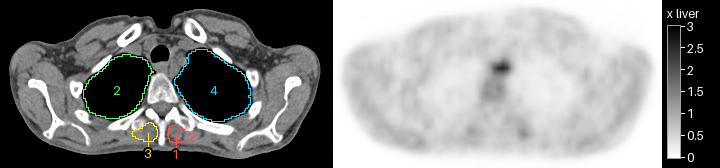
[18F]FDG PET/CT, transverse slice; CT on the left, PET in inverted gray scale on the right.
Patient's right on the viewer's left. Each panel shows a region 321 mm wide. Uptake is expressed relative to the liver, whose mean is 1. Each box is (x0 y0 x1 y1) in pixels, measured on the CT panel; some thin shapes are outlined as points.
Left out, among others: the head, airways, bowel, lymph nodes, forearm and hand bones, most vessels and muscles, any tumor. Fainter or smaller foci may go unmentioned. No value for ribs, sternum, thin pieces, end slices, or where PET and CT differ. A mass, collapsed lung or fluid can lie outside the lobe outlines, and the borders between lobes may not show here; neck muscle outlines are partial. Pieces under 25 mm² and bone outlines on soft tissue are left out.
Thoracic level.
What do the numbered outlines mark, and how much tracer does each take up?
1: left paraspinal muscles, about 0.7 x liver
2: upper lobe of the right lung, about 0.3 x liver
3: right paraspinal muscles, about 0.8 x liver
4: upper lobe of the left lung, about 0.3 x liver
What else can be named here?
Left clavicle: (184 18 205 41); about 0.4 x liver
Right clavicle: (118 23 141 45); about 0.4 x liver
Left scapula: outline 292,76 298,77 301,82 289,91 287,104 276,120 275,131 280,136 279,140 274,142 264,135 256,134 242,146 241,142 246,136 254,131 264,130 285,106 285,83
Right scapula: outline 30,79 44,83 52,110 66,123 59,126 51,137 44,134 52,124 51,113 43,94 37,88 29,86 and (68 122 87 142)
Vertebrae (parts of two levels): (148 74 176 102) and (166 108 193 130) and (146 109 156 118) and (132 119 144 128) and (158 122 165 144); about 1.2 x liver
Right ribs: (92 56 110 72) and (71 83 82 96) and (111 107 145 128) and (77 111 90 122)
Left ribs: (212 49 231 62) and (246 71 258 87) and (249 102 259 118) and outline 179,104 202,120 230,126 230,132 212,132 195,126 180,109
There is a focus of increased uptake in the chest, near the midline, next to the spine and the upper lobe of the left lung (up to 2.5 x liver), at (159 60 177 75).